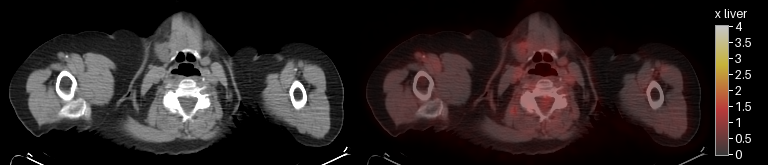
PET/CT with FDG, transverse slice; CT on the left, PET fused with CT on the right.
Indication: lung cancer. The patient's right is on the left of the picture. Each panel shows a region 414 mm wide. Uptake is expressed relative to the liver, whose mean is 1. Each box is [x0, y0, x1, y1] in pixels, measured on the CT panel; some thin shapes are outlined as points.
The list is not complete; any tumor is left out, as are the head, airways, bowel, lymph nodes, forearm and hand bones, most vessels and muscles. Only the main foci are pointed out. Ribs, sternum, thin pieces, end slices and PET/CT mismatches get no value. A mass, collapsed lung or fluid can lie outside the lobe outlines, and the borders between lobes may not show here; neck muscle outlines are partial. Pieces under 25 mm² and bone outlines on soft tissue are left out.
Level of the middle cervical spine.
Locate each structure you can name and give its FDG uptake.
The left deep back muscles (part) are at [193, 115, 206, 130]. Right deep back muscles (part): [161, 119, 176, 131]. The left humerus is at [290, 81, 305, 108], mean uptake 0.3 times the liver's. Right humerus, [56, 71, 75, 103], mean uptake 0.3 times the liver's. Right scapula at [61, 99, 85, 116]. Cervical vertebrae (parts of three levels) at [180, 79, 195, 87] and [164, 88, 209, 109] and [167, 104, 175, 111].